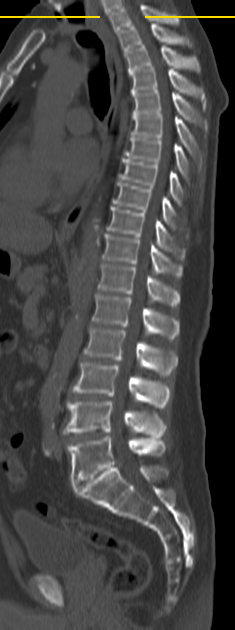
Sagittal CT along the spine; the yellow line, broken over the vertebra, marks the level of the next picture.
The line crosses the T1 vertebral body.
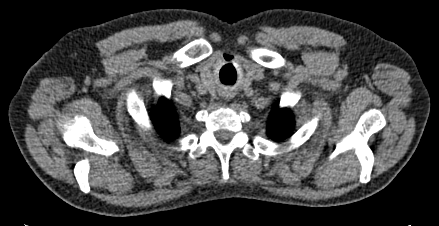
Transverse CT slice, soft-tissue window.
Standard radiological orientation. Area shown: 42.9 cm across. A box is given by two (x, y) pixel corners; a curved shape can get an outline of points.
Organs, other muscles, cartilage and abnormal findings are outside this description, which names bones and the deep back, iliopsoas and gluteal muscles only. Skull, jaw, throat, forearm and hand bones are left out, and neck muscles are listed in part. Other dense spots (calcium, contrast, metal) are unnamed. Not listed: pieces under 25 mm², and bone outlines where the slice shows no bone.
T1 vertebra: outline (220, 108) (232, 110) (241, 127) (239, 130) (227, 127) (213, 130) (216, 141) (227, 145) (236, 134) (247, 137) (242, 146) (230, 151) (227, 178) (223, 176) (219, 154) (200, 138) (208, 132) (206, 119). The part of T2 is at (190, 139)-(205, 158) and (243, 145)-(258, 159). Left 1st rib: (280, 94)-(299, 105) and (241, 113)-(249, 120). Left 2nd rib at (288, 119)-(316, 150) and (253, 137)-(279, 155). Right 1st rib at (153, 82)-(170, 96) and (196, 112)-(206, 119). Right 2nd rib at (128, 94)-(150, 129) and (180, 135)-(198, 149). Left clavicle: (250, 48)-(284, 68). Right clavicle at (171, 39)-(210, 66). The right humerus is at (58, 116)-(72, 132). Left scapula at (332, 109)-(384, 182). The right scapula is at (63, 116)-(117, 192). Left deep back muscles: (231, 153)-(259, 179). Right deep back muscles: (188, 151)-(218, 178).